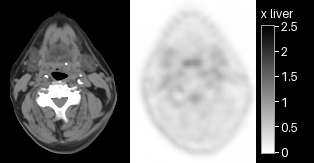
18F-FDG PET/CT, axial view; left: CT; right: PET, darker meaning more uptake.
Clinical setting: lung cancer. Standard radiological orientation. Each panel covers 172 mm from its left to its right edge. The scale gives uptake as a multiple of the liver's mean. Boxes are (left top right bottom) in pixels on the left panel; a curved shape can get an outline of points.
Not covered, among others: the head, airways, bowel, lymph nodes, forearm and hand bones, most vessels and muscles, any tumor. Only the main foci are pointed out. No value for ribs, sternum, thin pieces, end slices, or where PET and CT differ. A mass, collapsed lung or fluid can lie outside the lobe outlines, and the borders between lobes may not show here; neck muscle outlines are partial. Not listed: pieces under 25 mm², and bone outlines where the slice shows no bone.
Level of the middle cervical spine.
On this slice:
- Cervical vertebra: (38 85 79 120); mean uptake 0.5 times the liver's